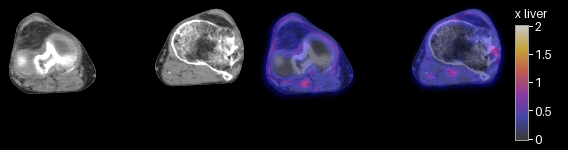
PET/CT with FDG, axial view; CT on the left, PET fused with CT on the right.
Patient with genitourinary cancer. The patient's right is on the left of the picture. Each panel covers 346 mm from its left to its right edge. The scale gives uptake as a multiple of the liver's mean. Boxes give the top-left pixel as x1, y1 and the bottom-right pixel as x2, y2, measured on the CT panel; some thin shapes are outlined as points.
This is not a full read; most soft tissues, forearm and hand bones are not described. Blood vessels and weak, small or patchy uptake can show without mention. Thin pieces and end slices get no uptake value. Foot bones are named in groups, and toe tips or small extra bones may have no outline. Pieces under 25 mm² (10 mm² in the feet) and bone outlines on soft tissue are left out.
Level of the knees.
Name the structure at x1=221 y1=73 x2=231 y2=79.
Left fibula.
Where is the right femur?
At x1=17 y1=51 x2=28 y2=69.
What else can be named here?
Left tibia: x1=171 y1=20 x2=237 y2=73; mean uptake 0.2 times the liver's
Right tibia: x1=26 y1=35 x2=77 y2=74; mean uptake 0.2 times the liver's
A focus of increased uptake lies in the left knee region, next to the left tibia, at x1=235 y1=49 x2=239 y2=53; peak uptake 0.9 times the liver's mean. Blood vessels and other physiologic uptake can look like this, as can disease.